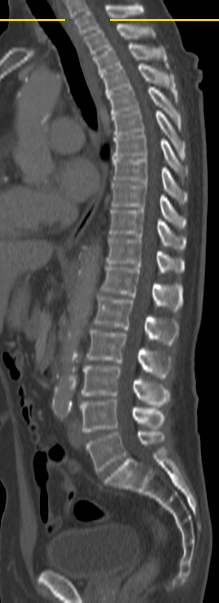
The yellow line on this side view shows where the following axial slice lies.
The slice is at T1.
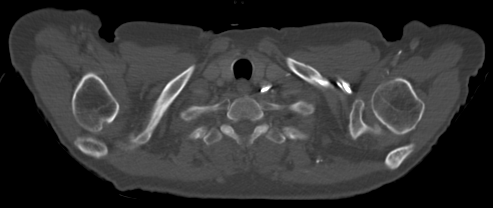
Axial CT, bone window.
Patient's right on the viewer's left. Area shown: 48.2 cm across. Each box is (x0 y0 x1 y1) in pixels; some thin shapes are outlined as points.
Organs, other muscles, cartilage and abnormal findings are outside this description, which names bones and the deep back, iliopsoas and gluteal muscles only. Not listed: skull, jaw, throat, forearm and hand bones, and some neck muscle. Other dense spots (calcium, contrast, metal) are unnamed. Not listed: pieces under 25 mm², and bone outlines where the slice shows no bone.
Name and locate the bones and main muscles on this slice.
T1 vertebra at (227 98 263 120) and outline 221,125 232,128 243,142 249,138 255,127 263,127 264,125 268,125 268,127 251,144 243,147 234,138 224,133 221,130. Part of T2: (204 128 222 144) and (266 128 285 143). Left 1st rib: (289 100 314 115) and (265 104 278 108). The left 2nd rib is at (281 127 307 139). The right 1st rib is at (181 105 222 120). Right 2nd rib: (190 126 209 138). The left clavicle is at (285 57 329 87). Right clavicle: outline 192,65 195,65 192,75 163,112 148,139 128,147 130,135 144,128 166,85. Left humerus at (371 77 424 134). Right humerus: (71 72 119 133). Left scapula: (348 99 388 139) and (385 144 413 170). Right scapula at (75 136 106 159). Left deep back muscles: (252 139 282 169). Right deep back muscles at (206 141 239 167).